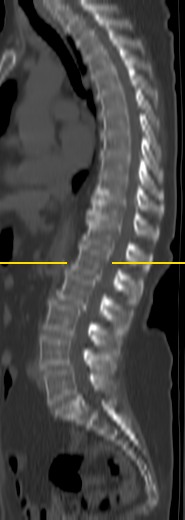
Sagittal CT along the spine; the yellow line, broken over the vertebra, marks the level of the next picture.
Level: L1.
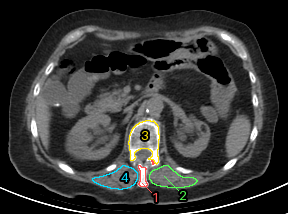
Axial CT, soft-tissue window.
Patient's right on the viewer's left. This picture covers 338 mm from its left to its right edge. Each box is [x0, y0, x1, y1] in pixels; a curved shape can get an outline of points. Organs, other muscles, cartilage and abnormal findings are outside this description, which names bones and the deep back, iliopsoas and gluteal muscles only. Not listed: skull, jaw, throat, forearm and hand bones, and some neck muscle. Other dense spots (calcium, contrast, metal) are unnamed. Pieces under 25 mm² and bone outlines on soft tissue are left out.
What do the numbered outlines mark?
1: T12 vertebra
2: left deep back muscles
3: L1 vertebra
4: right deep back muscles
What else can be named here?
Left 8th rib: [249, 72, 254, 82]
Left 9th rib: [253, 95, 257, 105]
Left 10th rib: [251, 127, 256, 140]
Left 11th rib: [224, 159, 236, 169]
Left 12th rib: [177, 168, 191, 172]
Right 8th rib: [46, 63, 52, 73]
Right 9th rib: [34, 84, 38, 95]
Right 10th rib: [31, 120, 36, 136]
Right 11th rib: [58, 163, 72, 172]
Right 12th rib: [106, 165, 116, 169]